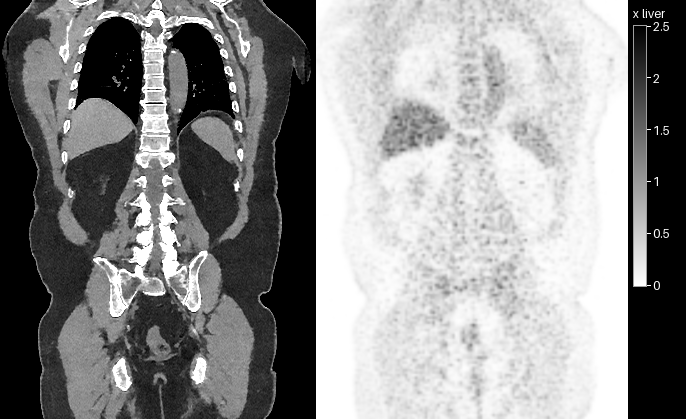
PET/CT with FDG, coronal slice; CT on the left, PET in inverted gray scale on the right.
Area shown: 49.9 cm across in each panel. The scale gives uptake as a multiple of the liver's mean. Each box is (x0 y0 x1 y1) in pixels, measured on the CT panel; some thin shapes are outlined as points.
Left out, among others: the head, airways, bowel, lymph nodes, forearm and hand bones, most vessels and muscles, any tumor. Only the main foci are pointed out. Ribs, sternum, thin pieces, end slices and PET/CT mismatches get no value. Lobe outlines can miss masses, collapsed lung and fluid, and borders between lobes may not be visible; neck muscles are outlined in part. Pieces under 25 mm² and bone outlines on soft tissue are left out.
The plane lies in the back part of the trunk.
On this slice:
Liver: (66 96 132 158); mean uptake on this slice 1.0 times the whole liver's mean
Left lower lobe: (173 26 233 132); mean uptake 0.2 times the liver's
Right lower lobe: (76 31 141 122); mean uptake 0.2 times the liver's
Left upper lobe: (182 21 204 28)
Right upper lobe: (88 15 135 43); mean uptake 0.2 times the liver's
Spleen: (191 115 235 160); mean uptake 0.7 times the liver's
Aorta: (168 49 187 112); mean uptake 0.8 times the liver's
Left deep back muscles: (176 220 189 247) and (162 0 181 14)
Right deep back muscles: (122 224 132 253) and (133 0 152 12)
Left gluteus maximus: (206 295 250 413); mean uptake 0.3 times the liver's
Right gluteus maximus: (60 305 106 418); mean uptake 0.3 times the liver's
Left gluteus medius: (200 256 221 312); mean uptake 0.3 times the liver's
Right gluteus medius: (86 264 107 327); mean uptake 0.3 times the liver's
Left ilium: (184 250 207 310); mean uptake 0.6 times the liver's
Left ischium: (191 355 206 384); mean uptake 0.3 times the liver's
Right ilium: outline 97,256 98,258 106,259 116,269 118,297 125,306 118,315 112,315 109,312 109,280 105,271 93,260; mean uptake 0.5 times the liver's
Right ischium: (112 356 131 389); mean uptake 0.3 times the liver's
Sacrum: (117 269 165 305) and (165 265 188 303); mean uptake 0.6 times the liver's
Left scapula: outline 211,0 230,0 229,0 228,2 226,2 223,4 223,10 224,12 227,15 228,15 228,17 229,18 231,18 233,19 235,21 235,22 237,23 237,25 239,29 239,32 240,33 240,35 242,36 242,39 243,40 247,40 249,43 249,48 245,55 243,54 243,51 241,50 241,45 240,44 240,40 239,39 239,33 238,32 238,26 236,25 236,24 233,20 231,20 225,17 225,15 224,14 224,11 222,10 219,7 219,6 217,5 214,2 212,2
Right scapula: outline 70,0 94,0 92,2 79,5 76,10 77,15 72,16 73,19 67,30 68,54 65,62 60,54 60,46 65,43 67,25 69,23 69,19 76,10 74,9 76,8 76,5; mean uptake 0.5 times the liver's
Vertebrae (parts of 17 levels): (152 0 160 8) and (147 9 165 18) and (136 14 151 24) and (160 15 177 25) and (144 31 163 47) and (143 49 163 62) and (143 63 163 74) and (143 75 164 88) and (140 89 165 100) and (140 103 167 114) and (141 116 168 130) and (140 134 168 150) and (138 153 169 167) and (135 175 145 185) and (163 175 172 184) and (129 191 148 223) and outline 165,193 170,198 181,198 183,201 183,203 175,202 167,204 165,208 167,210 167,223 161,220 161,216 164,213 160,210 161,200 and (168 210 177 222) and (135 213 140 224) and (140 224 151 243) and (159 224 170 242) and outline 173,230 179,244 177,244 176,240 173,240 171,243 173,248 172,252 168,254 166,253 165,249 161,248 160,243 170,243 172,234 171,231 and (136 233 139 242) and (135 243 151 257) and outline 133,246 137,249 137,254 141,258 146,258 144,263 140,264 137,260 127,260 122,258 133,257 and (161 250 178 267); mean uptake 0.6 times the liver's
Right ribs: (96 11 115 19) and (122 13 136 22) and (83 26 92 35) and (141 30 144 38) and (79 44 84 53) and (74 63 81 72) and (70 80 76 90) and (68 99 74 109) and (63 121 68 133) and (62 151 65 163) and (68 189 72 197)
Left ribs: (176 15 213 28) and (165 33 170 38) and (214 34 222 43) and (220 49 227 58) and (224 66 231 75) and (229 83 235 92) and (232 101 238 112) and (235 121 241 132) and (237 149 242 162) and (172 154 173 159) and (235 181 238 190)